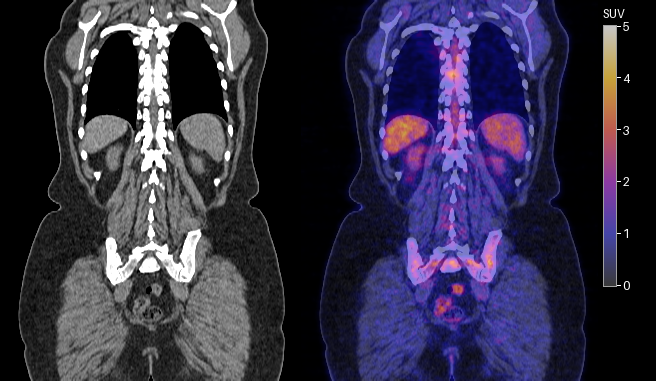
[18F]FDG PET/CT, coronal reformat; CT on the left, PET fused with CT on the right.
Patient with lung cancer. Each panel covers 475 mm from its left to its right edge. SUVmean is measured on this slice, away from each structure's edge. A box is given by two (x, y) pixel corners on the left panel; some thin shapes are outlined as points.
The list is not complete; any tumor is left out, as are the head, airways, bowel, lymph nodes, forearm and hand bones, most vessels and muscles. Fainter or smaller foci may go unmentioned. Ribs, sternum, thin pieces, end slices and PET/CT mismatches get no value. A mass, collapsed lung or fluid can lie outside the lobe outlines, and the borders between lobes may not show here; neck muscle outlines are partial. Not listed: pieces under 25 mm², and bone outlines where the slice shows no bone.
The plane lies in the back part of the trunk.
Structures:
- Left kidney: (189, 154)-(203, 174)
- Right kidney: (105, 145)-(122, 170)
- Liver: (84, 114)-(127, 153); SUVmean 3.0
- Left lower lobe: (168, 23)-(226, 129); SUVmean 0.7
- Right lower lobe: (84, 32)-(136, 127); SUVmean 0.7
- Spleen: (180, 113)-(224, 162); SUVmean 2.4
- Left deep back muscles: (155, 171)-(191, 239) and (154, 0)-(172, 23); SUVmean 1.1
- Right deep back muscles: (110, 171)-(147, 249) and (131, 0)-(149, 25); SUVmean 0.9
- Left gluteus maximus: (181, 255)-(245, 380); SUVmean 0.8
- Right gluteus maximus: (60, 255)-(122, 380); SUVmean 0.7
- Left gluteus medius: (196, 236)-(212, 264); SUVmean 0.9
- Right gluteus medius: (98, 244)-(104, 260)
- Left ilium: (180, 229)-(200, 281); SUVmean 2.0
- Right ilium: (105, 236)-(120, 284); SUVmean 1.8
- Sacrum: (156, 251)-(180, 279) and (119, 251)-(142, 281) and (139, 257)-(158, 271); SUVmean 2.0
- Left scapula: outline (232, 0) (235, 2) (234, 7) (226, 15) (223, 23) (229, 43) (232, 68) (229, 68) (227, 65) (227, 39) (221, 21) (203, 6) (211, 9) (214, 13) (222, 13)
- Right scapula: outline (97, 13) (99, 14) (97, 15) (96, 22) (92, 24) (85, 36) (83, 55) (79, 68) (79, 56) (84, 40) (84, 32) (79, 27) (79, 23) (89, 23)
- Vertebrae (parts of 16 levels): (150, 8)-(152, 12) and (166, 13)-(171, 18) and (147, 17)-(158, 27) and (134, 26)-(151, 38) and (155, 28)-(167, 37) and (142, 38)-(149, 48) and (158, 38)-(162, 48) and (143, 54)-(149, 68) and (154, 56)-(162, 68) and (143, 69)-(162, 83) and (143, 84)-(163, 95) and (144, 98)-(149, 106) and (157, 98)-(162, 106) and (143, 109)-(147, 119) and (159, 109)-(163, 119) and (141, 124)-(151, 145) and (156, 124)-(165, 144) and (141, 139)-(169, 168) and (141, 160)-(144, 170) and (163, 160)-(165, 170) and (148, 171)-(158, 183) and (148, 190)-(154, 202) and (147, 208)-(152, 220) and (147, 225)-(153, 239) and (137, 242)-(163, 250); SUVmean 1.4
- Right ribs: outline (125, 23) (132, 24) (134, 26) (134, 31) (131, 31) (130, 29) (114, 29) (100, 37) (101, 32) (105, 28) and (133, 38)-(140, 44) and (90, 49)-(97, 59) and (139, 49)-(143, 59) and (139, 66)-(143, 74) and (86, 68)-(90, 74) and (139, 79)-(143, 89) and (82, 84)-(86, 95) and (137, 92)-(142, 102) and (81, 105)-(85, 115) and (137, 111)-(141, 119) and (78, 128)-(83, 138) and (135, 131)-(140, 142) and (81, 152)-(85, 159) and (94, 173)-(99, 179)
- Left ribs: (183, 11)-(198, 18) and (168, 24)-(175, 31) and (202, 26)-(210, 37) and (163, 38)-(168, 48) and (211, 45)-(216, 52) and (161, 49)-(166, 61) and (217, 62)-(223, 70) and (162, 66)-(166, 74) and (163, 79)-(166, 87) and (222, 81)-(226, 89) and (163, 92)-(168, 102) and (225, 101)-(228, 112) and (165, 111)-(169, 117) and (229, 126)-(231, 136) and (167, 130)-(173, 140) and (225, 152)-(228, 160) and (215, 178)-(219, 185)